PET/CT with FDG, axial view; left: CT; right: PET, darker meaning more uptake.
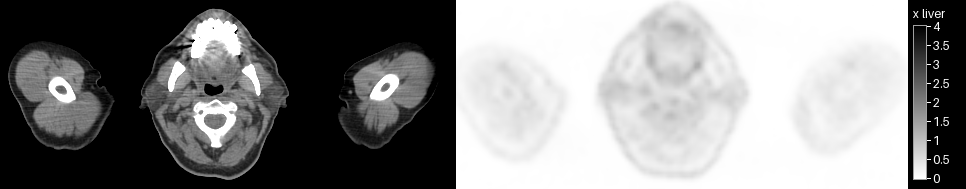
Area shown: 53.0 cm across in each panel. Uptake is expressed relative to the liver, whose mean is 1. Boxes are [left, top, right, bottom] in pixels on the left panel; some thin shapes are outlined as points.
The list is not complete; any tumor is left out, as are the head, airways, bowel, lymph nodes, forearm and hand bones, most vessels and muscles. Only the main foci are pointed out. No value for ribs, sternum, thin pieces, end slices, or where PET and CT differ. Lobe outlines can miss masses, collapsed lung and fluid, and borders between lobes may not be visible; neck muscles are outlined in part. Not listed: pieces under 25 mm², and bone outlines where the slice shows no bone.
Level of the upper cervical spine.
| Structure | Location | Uptake |
|---|---|---|
| left humerus | [371, 74, 398, 99] | mean uptake 0.3 times the liver's |
| right humerus | [49, 77, 74, 102] | mean uptake 0.4 times the liver's |
| cervical vertebra | [194, 100, 236, 146] | mean uptake 0.7 times the liver's |